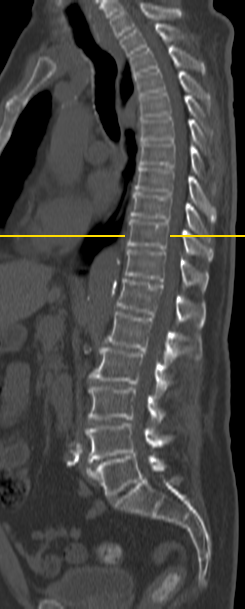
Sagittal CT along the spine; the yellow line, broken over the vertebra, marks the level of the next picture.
The line crosses the T10 vertebral body.
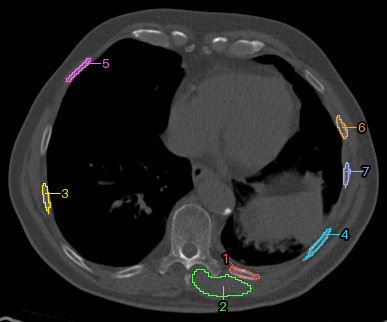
Transverse CT slice, bone window.
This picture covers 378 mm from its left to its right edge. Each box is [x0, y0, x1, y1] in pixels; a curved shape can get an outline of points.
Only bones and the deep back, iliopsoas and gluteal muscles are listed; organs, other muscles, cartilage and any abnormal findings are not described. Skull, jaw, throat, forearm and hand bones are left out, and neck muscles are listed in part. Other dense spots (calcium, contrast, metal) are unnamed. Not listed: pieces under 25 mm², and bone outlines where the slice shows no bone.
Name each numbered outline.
1: left 10th rib
2: left deep back muscles
3: right 8th rib
4: left 9th rib
5: right 6th rib
6: left 7th rib
7: left 8th rib
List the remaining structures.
Part of T9: [185, 274, 190, 284]
T10 vertebra: [159, 205, 219, 276]
Left 6th rib: [305, 69, 322, 90]
Right 7th rib: [40, 125, 51, 153]
Right 9th rib: [60, 243, 90, 270]
Right 10th rib: [112, 265, 144, 278]
Right deep back muscles: [128, 268, 182, 291]